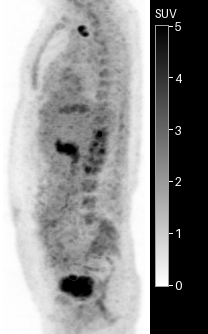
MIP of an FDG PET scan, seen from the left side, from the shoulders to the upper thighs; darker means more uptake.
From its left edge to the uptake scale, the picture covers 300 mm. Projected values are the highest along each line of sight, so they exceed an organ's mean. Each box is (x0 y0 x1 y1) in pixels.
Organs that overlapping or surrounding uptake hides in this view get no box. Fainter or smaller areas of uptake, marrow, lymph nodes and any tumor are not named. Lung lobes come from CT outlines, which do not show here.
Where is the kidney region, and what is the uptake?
At (73 119 112 180); peak over SUV 5, where the scale ends.
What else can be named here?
Urinary bladder: (56 270 93 300); peak over SUV 5, where the scale ends
A focus of increased uptake lies at the level of the chest, at (76 24 88 36); peak over SUV 5, where the scale ends. Focal uptake at the level of the pelvis, at (72 291 74 293): peak over SUV 5, where the scale ends.
Further areas of uptake project over the abdomen or pelvis at (62 143 77 163); peak over SUV 5, where the scale ends.